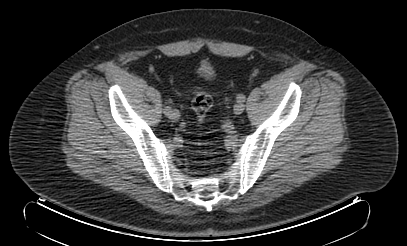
Transverse CT slice, soft-tissue window.
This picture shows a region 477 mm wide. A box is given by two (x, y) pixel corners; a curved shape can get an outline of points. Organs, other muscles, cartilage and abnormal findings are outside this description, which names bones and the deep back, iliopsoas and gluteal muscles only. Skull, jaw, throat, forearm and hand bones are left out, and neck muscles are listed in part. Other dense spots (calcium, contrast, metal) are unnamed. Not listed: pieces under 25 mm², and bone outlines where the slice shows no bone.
Pelvic level.
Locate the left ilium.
Outline (291, 84) (297, 85) (300, 90) (296, 116) (276, 136) (260, 173) (243, 192) (244, 163) (249, 138) (277, 109).
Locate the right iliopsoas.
At (106, 67)-(159, 123).
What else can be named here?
Right ilium: outline (112, 86) (119, 88) (128, 105) (147, 125) (160, 145) (160, 156) (167, 178) (167, 185) (162, 188) (157, 186) (146, 169) (133, 139) (112, 115) (109, 99)
Right gluteus maximus: outline (69, 149) (110, 165) (158, 189) (170, 200) (175, 210) (170, 213) (162, 212) (83, 176) (69, 165) (66, 156)
Left gluteus medius: (273, 83)-(341, 164)
Right gluteus medius: (68, 87)-(140, 167)
Sacrum: outline (246, 140) (248, 146) (242, 166) (242, 192) (235, 198) (221, 198) (212, 203) (209, 210) (203, 204) (187, 198) (175, 198) (170, 191) (161, 145) (178, 173) (189, 180) (217, 179) (217, 190) (223, 193) (230, 186) (230, 180) (225, 174) (237, 161) (238, 153)
Left gluteus maximus: outline (332, 152) (338, 158) (336, 164) (328, 170) (260, 205) (243, 205) (243, 200) (252, 191) (280, 170)
Left iliopsoas: (245, 64)-(304, 124)
Right gluteus minimus: outline (93, 82) (103, 87) (107, 107) (129, 137) (130, 144) (115, 137) (99, 118) (90, 90)
Left gluteus minimus: outline (312, 83) (319, 84) (321, 90) (311, 117) (297, 132) (281, 137) (282, 131) (298, 115) (304, 90)